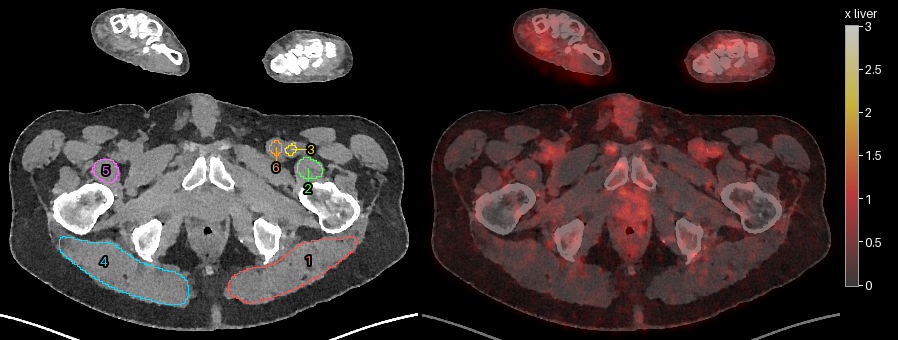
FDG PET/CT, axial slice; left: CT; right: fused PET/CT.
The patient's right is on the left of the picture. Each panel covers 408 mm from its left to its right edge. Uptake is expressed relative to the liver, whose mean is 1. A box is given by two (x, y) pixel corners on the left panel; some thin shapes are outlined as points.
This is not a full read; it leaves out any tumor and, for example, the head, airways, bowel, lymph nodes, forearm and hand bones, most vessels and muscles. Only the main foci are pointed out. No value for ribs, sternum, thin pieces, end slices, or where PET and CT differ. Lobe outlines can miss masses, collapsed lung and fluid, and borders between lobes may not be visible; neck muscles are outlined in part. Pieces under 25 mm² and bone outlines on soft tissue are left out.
Pelvis.
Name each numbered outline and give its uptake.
1: left gluteus maximus, mean uptake 0.2 times the liver's
2: left iliopsoas, mean uptake 0.2 times the liver's
3: left femoral artery
4: right gluteus maximus, mean uptake 0.2 times the liver's
5: right iliopsoas, mean uptake 0.4 times the liver's
6: left femoral vein
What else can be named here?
Left ischium: (252, 217)-(281, 263); mean uptake 0.3 times the liver's
Left pubic bone: (209, 154)-(233, 190); mean uptake 0.5 times the liver's
Right ischium: (132, 219)-(161, 261); mean uptake 0.4 times the liver's
Right pubic body: (182, 156)-(205, 190); mean uptake 0.5 times the liver's
Left femur: (299, 181)-(360, 232); mean uptake 0.2 times the liver's
Right femur: (54, 182)-(113, 234); mean uptake 0.2 times the liver's